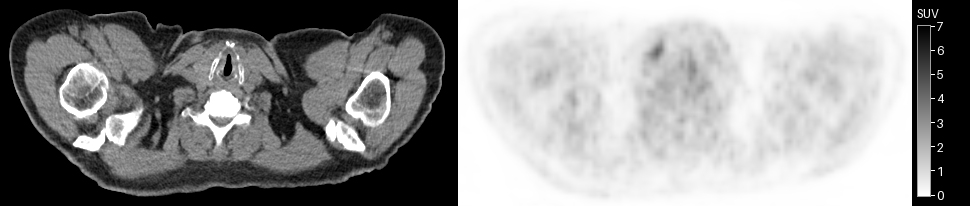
18F-FDG PET/CT, transverse slice; left: CT; right: PET, darker meaning more uptake.
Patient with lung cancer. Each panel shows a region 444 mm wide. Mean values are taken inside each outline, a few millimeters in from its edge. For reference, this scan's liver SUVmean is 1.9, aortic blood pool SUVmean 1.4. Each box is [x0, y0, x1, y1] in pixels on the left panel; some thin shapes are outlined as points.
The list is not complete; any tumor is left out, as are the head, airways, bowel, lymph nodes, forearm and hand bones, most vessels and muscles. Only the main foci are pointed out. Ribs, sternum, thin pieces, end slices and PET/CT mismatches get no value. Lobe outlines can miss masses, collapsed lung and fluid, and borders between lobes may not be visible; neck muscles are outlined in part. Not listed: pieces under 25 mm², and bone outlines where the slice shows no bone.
Lower neck.
[{"structure": "right thyroid lobe", "location": "[203, 72, 206, 82]"}, {"structure": "left deep back muscles (part)", "location": "[227, 129, 255, 156]", "uptake": "SUVmean about 1.2"}, {"structure": "right deep back muscles (part)", "location": "[181, 126, 209, 153]", "uptake": "SUVmean about 1.3"}, {"structure": "left clavicle", "location": "[325, 120, 336, 140]"}, {"structure": "right clavicle", "location": "[106, 109, 142, 143]", "uptake": "SUVmean about 1.6"}, {"structure": "left humerus", "location": "[347, 71, 390, 127]", "uptake": "SUVmean about 1.0"}, {"structure": "right humerus", "location": "[60, 63, 108, 118]", "uptake": "SUVmean about 1.1"}, {"structure": "left scapula", "location": "[336, 120, 364, 152]", "uptake": "SUVmean about 0.9"}, {"structure": "right scapula", "location": "[74, 126, 106, 150]", "uptake": "SUVmean about 0.9"}, {"structure": "cervical vertebrae (parts of two levels)", "location": "[210, 91, 239, 114] and outline 207,101 219,114 206,114 216,127 228,126 238,115 249,115 249,122 233,123 218,142 206,123 196,122 188,114 183,116 187,107 203,114 and [224, 104, 239, 116]"}]
Focal uptake in the lower neck, right of the midline, in front of the spine, at [191, 43, 205, 59]: peak SUV 4.1 in this picture.